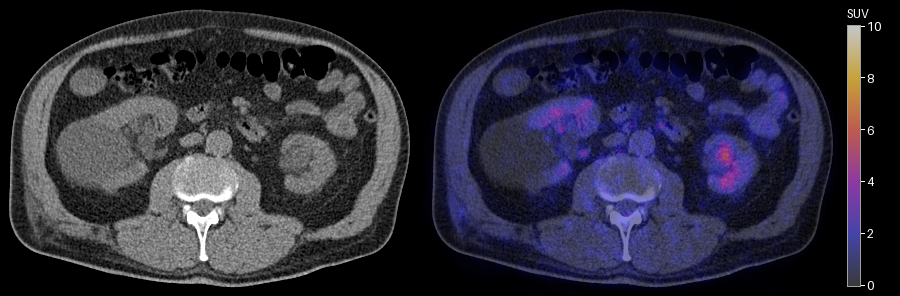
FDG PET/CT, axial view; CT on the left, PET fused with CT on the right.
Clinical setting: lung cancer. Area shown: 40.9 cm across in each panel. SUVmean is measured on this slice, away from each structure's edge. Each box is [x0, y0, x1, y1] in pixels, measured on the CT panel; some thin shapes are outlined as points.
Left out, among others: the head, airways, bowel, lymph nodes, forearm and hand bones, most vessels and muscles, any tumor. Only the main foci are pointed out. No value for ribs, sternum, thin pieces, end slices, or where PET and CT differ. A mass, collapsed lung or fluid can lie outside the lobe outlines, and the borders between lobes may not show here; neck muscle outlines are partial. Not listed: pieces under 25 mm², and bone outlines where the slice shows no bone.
The slice passes through the abdomen.
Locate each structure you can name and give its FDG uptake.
| Structure | Location | Uptake |
|---|---|---|
| left kidney | [281, 133, 335, 192] | mean SUV 2.6 |
| right kidney | [85, 96, 177, 189] | mean SUV 1.4 |
| aorta | [205, 130, 232, 155] | mean SUV 1.8 |
| IVC | [179, 132, 201, 146] | mean SUV 1.3 |
| left paraspinal muscles | [210, 223, 289, 269] | mean SUV 0.9 |
| right paraspinal muscles | [121, 224, 197, 266] | mean SUV 1.0 |
| left psoas muscle | [235, 170, 258, 212] | mean SUV 1.1 |
| right psoas muscle | [150, 167, 171, 212] | mean SUV 1.3 |
| vertebrae (parts of two levels) | [179, 192, 229, 200] and [182, 206, 189, 211] and outline 189,212 202,218 210,213 217,215 217,222 209,224 204,236 204,260 201,259 198,230 187,220 | mean SUV 1.6 |
Increased uptake in or close to the left kidney lies at [297, 146, 306, 162] and [298, 173, 309, 184]; brightest of these: SUV up to 5.2 here.